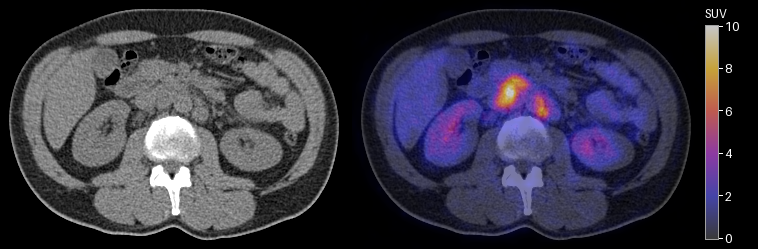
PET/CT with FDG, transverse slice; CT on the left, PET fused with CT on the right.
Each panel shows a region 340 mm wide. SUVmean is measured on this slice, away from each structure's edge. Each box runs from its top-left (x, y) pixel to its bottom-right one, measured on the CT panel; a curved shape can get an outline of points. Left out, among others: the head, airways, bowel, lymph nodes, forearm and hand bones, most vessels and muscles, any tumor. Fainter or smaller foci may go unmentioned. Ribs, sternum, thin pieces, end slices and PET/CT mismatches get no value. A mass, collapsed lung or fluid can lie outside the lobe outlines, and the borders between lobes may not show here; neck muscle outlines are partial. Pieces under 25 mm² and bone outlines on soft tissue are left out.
Abdomen.
[{"structure": "gallbladder", "location": "(92, 48) to (117, 76)", "uptake": "SUVmean 1.2"}, {"structure": "left kidney", "location": "(219, 128) to (281, 170)", "uptake": "SUVmean 2.2"}, {"structure": "right kidney", "location": "(72, 100) to (129, 165)", "uptake": "SUVmean 2.6"}, {"structure": "liver", "location": "(44, 48) to (98, 148)", "uptake": "SUVmean 1.9"}, {"structure": "pancreas", "location": "(139, 60) to (177, 77)", "uptake": "SUVmean 1.6"}, {"structure": "aorta", "location": "(173, 92) to (192, 113)", "uptake": "no mean, as the focus overlaps it"}, {"structure": "inferior vena cava", "location": "(135, 86) to (171, 108)", "uptake": "no mean, as the focus overlaps it"}, {"structure": "left deep back muscles", "location": "(182, 180) to (249, 225)", "uptake": "SUVmean 0.6"}, {"structure": "right deep back muscles", "location": "(98, 182) to (168, 222)", "uptake": "SUVmean 0.6"}, {"structure": "left psoas", "location": "(201, 131) to (218, 171)", "uptake": "SUVmean 0.9"}, {"structure": "right psoas", "location": "(122, 129) to (143, 171)", "uptake": "SUVmean 0.8"}, {"structure": "vertebrae (parts of two levels)", "location": "(145, 117) to (195, 149) and (153, 151) to (173, 158) and (150, 165) to (161, 186) and (180, 167) to (189, 178) and (154, 173) to (190, 215)", "uptake": "SUVmean 1.2"}]
On PET there is increased uptake at (233, 142) to (236, 151), in or next to the left kidney (peak SUV 4.2 in this picture). On PET there is increased uptake at (94, 119) to (104, 132), in or next to the right kidney (peak SUV 4.7 in this picture).
There is a focus of increased uptake at the edge of the inferior vena cava (peak above SUV 10, the top of the scale), at (142, 74) to (177, 109). A focus of increased uptake lies at the edge of the aorta, at (182, 94) to (196, 118); peak SUV 7.9 in this picture.